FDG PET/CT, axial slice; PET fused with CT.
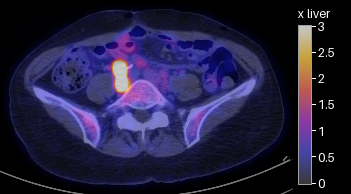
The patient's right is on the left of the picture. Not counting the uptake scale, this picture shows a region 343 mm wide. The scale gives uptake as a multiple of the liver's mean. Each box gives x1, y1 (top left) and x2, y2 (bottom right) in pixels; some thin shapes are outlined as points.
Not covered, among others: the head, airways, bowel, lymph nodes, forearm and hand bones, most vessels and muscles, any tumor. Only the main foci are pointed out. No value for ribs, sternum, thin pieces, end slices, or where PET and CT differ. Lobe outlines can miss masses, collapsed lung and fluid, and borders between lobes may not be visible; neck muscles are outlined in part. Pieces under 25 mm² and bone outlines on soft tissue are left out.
Level of the iliac crests.
Left iliac artery: x1=159 y1=70 x2=167 y2=77. Right iliac artery at x1=123 y1=61 x2=132 y2=68. Left iliac vein at x1=143 y1=69 x2=160 y2=84. The right iliac vein is at x1=118 y1=71 x2=133 y2=87, no mean, as the focus overlaps it. Left deep back muscles, x1=149 y1=129 x2=182 y2=155, mean uptake 0.3 times the liver's. The right deep back muscles are at x1=101 y1=127 x2=139 y2=156, mean uptake 0.4 times the liver's. The left gluteus medius is at x1=202 y1=98 x2=244 y2=133, mean uptake 0.3 times the liver's. Right gluteus medius x1=42 y1=104 x2=80 y2=136: mean uptake 0.3 times the liver's. The left psoas is at x1=167 y1=73 x2=198 y2=98, mean uptake 0.3 times the liver's. Left iliacus at x1=200 y1=97 x2=214 y2=104. The right psoas is at x1=86 y1=73 x2=115 y2=101, mean uptake 0.3 times the liver's. The left ilium is at outline 251,79 254,80 251,90 213,109 200,125 198,140 187,146 184,127 191,111 217,100, mean uptake 0.8 times the liver's. Right ilium, outline 34,88 91,114 99,129 95,146 84,140 81,127 67,110 44,102 36,95, mean uptake 0.9 times the liver's. The sacrum is at x1=118 y1=117 x2=125 y2=124 and x1=156 y1=113 x2=167 y2=120. Vertebra, x1=108 y1=80 x2=166 y2=111 and x1=121 y1=116 x2=165 y2=134, mean uptake 1.0 times the liver's.
Focal uptake at the edge of the right iliac vein, at x1=112 y1=60 x2=129 y2=92: peak above 3 times the liver's mean, the top of the scale.